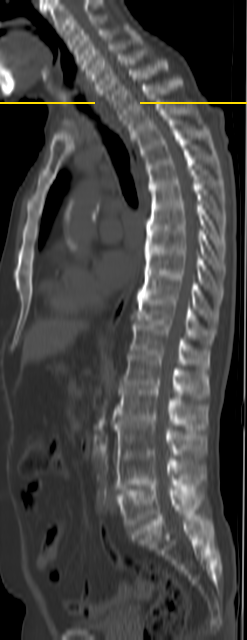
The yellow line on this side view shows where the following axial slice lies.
The line runs through the body of T1.
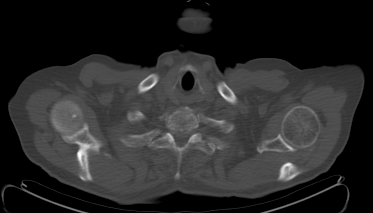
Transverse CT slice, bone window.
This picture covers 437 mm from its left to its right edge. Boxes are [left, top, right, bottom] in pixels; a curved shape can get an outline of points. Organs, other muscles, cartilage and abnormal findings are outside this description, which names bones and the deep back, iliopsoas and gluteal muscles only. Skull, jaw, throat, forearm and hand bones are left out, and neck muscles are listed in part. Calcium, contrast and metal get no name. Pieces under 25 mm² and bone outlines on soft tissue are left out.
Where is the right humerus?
At [51, 100, 85, 135].
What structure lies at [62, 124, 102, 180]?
Right scapula.
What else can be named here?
Left clavicle: [218, 83, 236, 104]
Right deep back muscles: [149, 149, 174, 173]
Right clavicle: [138, 74, 157, 93]
Left 1st rib: [199, 115, 233, 132]
Part of C7: [184, 107, 191, 111]
Left humerus: [280, 106, 319, 149]
Right 2nd rib: [122, 130, 159, 146]
Right 1st rib: [128, 111, 144, 122]
Part of T2: outline 166,133 172,136 174,144 180,148 188,143 192,135 198,134 214,150 207,153 196,148 194,142 182,153 178,167 178,157 173,149 152,149 149,146 and [175, 170, 178, 178]
Left deep back muscles: [184, 150, 208, 173]
Left scapula: [258, 133, 295, 152] and [279, 162, 301, 180]
Left 2nd rib: [208, 136, 225, 149]
T1 vertebra: [166, 111, 198, 130]